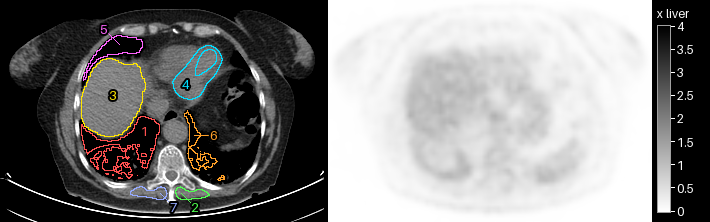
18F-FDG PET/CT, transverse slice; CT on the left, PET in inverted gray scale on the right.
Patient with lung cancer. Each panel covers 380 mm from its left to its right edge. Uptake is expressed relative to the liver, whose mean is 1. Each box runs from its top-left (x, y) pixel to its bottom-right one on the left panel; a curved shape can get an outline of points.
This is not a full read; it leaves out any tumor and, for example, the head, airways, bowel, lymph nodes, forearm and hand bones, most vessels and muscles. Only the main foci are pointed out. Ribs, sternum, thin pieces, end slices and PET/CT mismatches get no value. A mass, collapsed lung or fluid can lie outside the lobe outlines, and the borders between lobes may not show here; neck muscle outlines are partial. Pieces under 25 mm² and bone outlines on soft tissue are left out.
Lower chest and upper abdomen.
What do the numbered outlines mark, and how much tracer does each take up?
1: lower lobe of the right lung, about 0.6 x liver
2: left paraspinal muscles
3: liver, mean uptake on this slice 1.0 times the whole liver's mean
4: heart muscle
5: middle lobe of the right lung
6: lower lobe of the left lung
7: right paraspinal muscles
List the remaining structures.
Upper lobe of the left lung: (232, 51) to (249, 70)
Right atrium: (150, 87) to (157, 93)
Left ventricle: (196, 50) to (215, 74)
Right ventricle: (150, 45) to (198, 81); about 0.7 x liver
Aorta: (163, 119) to (187, 143); about 0.8 x liver
IVC: (147, 96) to (168, 116); about 0.9 x liver
Vertebrae (parts of two levels): (147, 145) to (194, 189) and (168, 187) to (174, 203); about 0.7 x liver
Right ribs: (78, 65) to (85, 81) and (74, 96) to (78, 110) and (76, 122) to (79, 136) and (79, 153) to (90, 172) and (105, 181) to (128, 187)
Left ribs: (251, 68) to (259, 81) and (260, 94) to (264, 107) and (261, 122) to (264, 136) and (242, 164) to (256, 182) and (186, 168) to (190, 175) and (198, 180) to (220, 189)